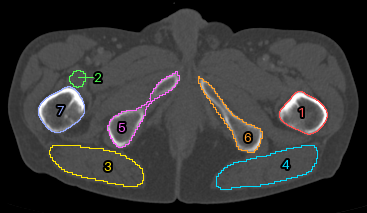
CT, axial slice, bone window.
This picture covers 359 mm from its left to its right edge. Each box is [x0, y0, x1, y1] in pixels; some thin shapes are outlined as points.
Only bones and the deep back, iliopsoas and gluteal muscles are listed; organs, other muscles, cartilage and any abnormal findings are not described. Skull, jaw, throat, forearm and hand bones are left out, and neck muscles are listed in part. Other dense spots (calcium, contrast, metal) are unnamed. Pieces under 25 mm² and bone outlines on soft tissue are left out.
Pelvic level.
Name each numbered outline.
1: left femur
2: right iliopsoas muscle
3: right gluteus maximus
4: left gluteus maximus
5: right ischiopubic ramus and ischium
6: left ischiopubic ramus and ischium
7: right femur
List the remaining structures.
Left iliopsoas muscle: [284, 81, 294, 90]